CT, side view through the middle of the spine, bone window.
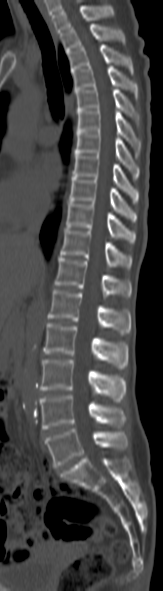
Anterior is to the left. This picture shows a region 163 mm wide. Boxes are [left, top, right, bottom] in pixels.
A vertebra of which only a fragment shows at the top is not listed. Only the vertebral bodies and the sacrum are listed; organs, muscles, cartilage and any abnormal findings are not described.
Vertebral bodies, top to bottom:
C7: [47, 0, 60, 11] (only partly shown)
T1: [53, 14, 68, 29]
T2: [61, 32, 78, 48]
T3: [68, 49, 87, 68]
T4: [74, 69, 94, 89]
T5: [77, 90, 97, 110]
T6: [77, 111, 100, 131]
T7: [77, 132, 100, 152]
T8: [74, 156, 99, 176]
T9: [71, 180, 96, 200]
T10: [66, 204, 93, 227]
T11: [61, 231, 90, 254]
T12: [56, 261, 85, 286]
L1: [50, 291, 80, 317]
L2: [45, 324, 76, 353]
L3: [41, 360, 73, 389]
L4: [41, 396, 73, 426]
L5: [47, 430, 82, 464]
Sacrum and coccyx: [61, 456, 146, 581]